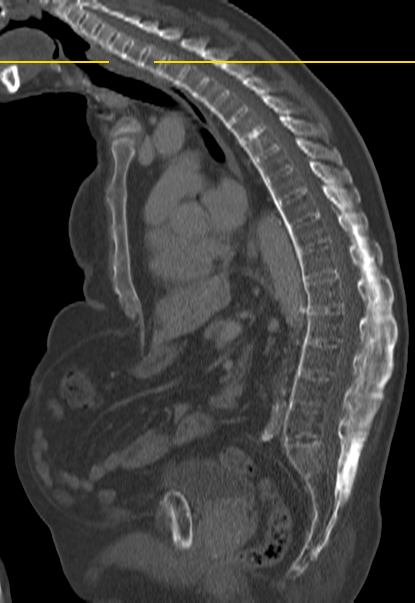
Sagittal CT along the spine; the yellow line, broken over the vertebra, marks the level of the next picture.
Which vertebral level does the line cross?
The line runs through the body of T1.
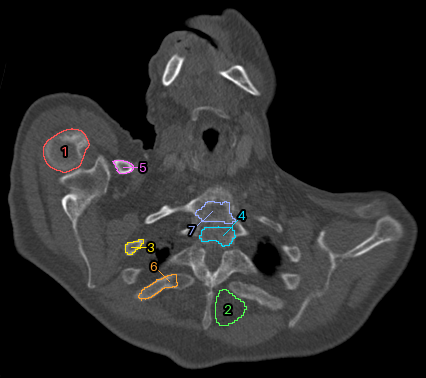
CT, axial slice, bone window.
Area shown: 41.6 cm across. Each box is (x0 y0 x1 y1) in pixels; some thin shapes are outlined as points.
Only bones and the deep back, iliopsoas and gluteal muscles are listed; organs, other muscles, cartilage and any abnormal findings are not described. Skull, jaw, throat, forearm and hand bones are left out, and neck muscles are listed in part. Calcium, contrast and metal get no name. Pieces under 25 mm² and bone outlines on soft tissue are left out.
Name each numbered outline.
1: right humerus
2: left deep back muscles
3: right rib
4: T2 vertebra
5: right clavicle
6: right rib
7: T1 vertebra
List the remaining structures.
Part of C7: (199 187 231 200)
Part of T3: (185 247 244 289)
Part of T4: (202 290 212 328) and (175 273 192 289) and (230 282 244 295)
Left scapula: outline 385,215 400,223 401,233 341,262 329,276 324,294 317,297 315,303 309,301 292,324 309,290 315,292 315,285 321,284 323,275 328,274 328,254 320,254 322,249 317,244 320,233 325,234 332,250 342,253 366,239
Right scapula: outline 99,155 111,161 116,169 110,172 106,191 97,200 91,200 77,222 77,233 90,267 93,286 89,287 89,270 76,241 75,252 74,231 63,209 63,191 56,180 79,167 90,169
Right deep back muscles: (169 286 203 322)
Right ribs: (145 210 163 223) and (170 250 189 261) and (122 269 140 283)
Left ribs: (259 216 281 231) and (282 246 300 261) and (238 252 256 272) and (281 273 298 288) and (236 285 281 308)